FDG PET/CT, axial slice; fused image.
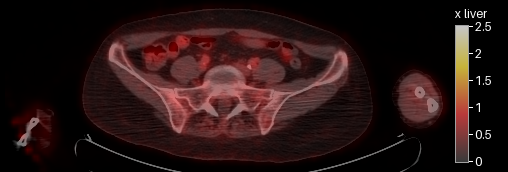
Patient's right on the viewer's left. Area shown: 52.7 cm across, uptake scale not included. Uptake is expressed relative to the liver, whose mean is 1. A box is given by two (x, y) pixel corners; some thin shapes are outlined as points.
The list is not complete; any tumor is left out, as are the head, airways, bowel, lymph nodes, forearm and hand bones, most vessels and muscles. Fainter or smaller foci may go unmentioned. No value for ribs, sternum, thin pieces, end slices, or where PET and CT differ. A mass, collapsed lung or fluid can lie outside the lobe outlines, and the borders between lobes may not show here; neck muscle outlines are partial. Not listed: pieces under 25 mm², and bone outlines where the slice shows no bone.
The slice passes through the pelvis.
Left iliac artery: (247, 60)-(254, 69). Right iliac artery at (201, 56)-(208, 62). Left iliac vein: (235, 63)-(249, 75). Right iliac vein: (198, 62)-(205, 71). The left deep back muscles are at (228, 116)-(255, 137), mean uptake 0.3 times the liver's. The right deep back muscles are at (187, 116)-(218, 136), mean uptake 0.4 times the liver's. The right gluteus maximus is at (156, 116)-(165, 122). The left gluteus medius is at (277, 80)-(342, 121), mean uptake 0.2 times the liver's. Right gluteus medius outline (112, 65) (125, 71) (155, 94) (164, 105) (166, 113) (162, 114) (133, 93) (115, 74): mean uptake 0.3 times the liver's. Left iliopsoas (253, 60)-(325, 90): mean uptake 0.3 times the liver's. Right psoas, (171, 57)-(197, 81), mean uptake 0.3 times the liver's. Right iliacus: outline (136, 70) (158, 76) (171, 82) (173, 85) (166, 87) (153, 83). Left ilium outline (340, 51) (347, 60) (341, 75) (332, 82) (314, 86) (287, 98) (277, 110) (270, 128) (262, 134) (259, 114) (272, 100) (274, 92) (294, 92) (318, 81) (330, 69) (335, 55): mean uptake 0.4 times the liver's. The right ilium is at outline (115, 43) (122, 47) (127, 63) (138, 74) (159, 88) (173, 90) (174, 98) (186, 114) (179, 132) (173, 129) (161, 97) (134, 75) (110, 61) (109, 50), mean uptake 0.5 times the liver's. Sacrum (175, 80)-(273, 119): mean uptake 0.4 times the liver's. The vertebra is at (208, 66)-(239, 76).